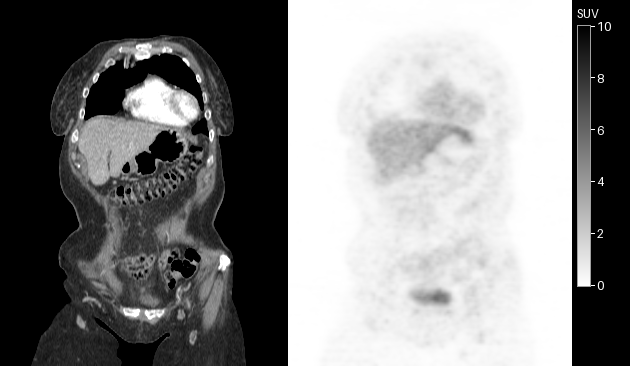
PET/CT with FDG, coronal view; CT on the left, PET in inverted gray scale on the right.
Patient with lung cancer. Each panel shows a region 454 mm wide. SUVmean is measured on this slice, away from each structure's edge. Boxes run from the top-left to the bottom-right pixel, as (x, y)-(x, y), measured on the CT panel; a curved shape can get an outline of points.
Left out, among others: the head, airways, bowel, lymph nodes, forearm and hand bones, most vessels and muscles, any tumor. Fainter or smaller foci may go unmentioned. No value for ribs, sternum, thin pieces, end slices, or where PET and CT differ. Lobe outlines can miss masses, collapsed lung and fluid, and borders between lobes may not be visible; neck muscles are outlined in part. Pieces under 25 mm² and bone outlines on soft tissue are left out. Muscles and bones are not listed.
The plane lies in the front part of the trunk.
Structures:
Urinary bladder: (141, 295)-(157, 303)
Liver: (78, 116)-(166, 185); SUVmean 2.9
Left lower lobe: (192, 120)-(206, 132)
Right middle lobe: (85, 81)-(133, 117); SUVmean 0.4, well below the liver
Left upper lobe: outline (162, 54) (177, 56) (193, 73) (201, 92) (202, 108) (200, 108) (198, 99) (187, 89) (169, 82) (156, 72) (149, 72) (145, 67) (144, 60) (150, 60) (153, 56) (161, 56); SUVmean 0.5, well below the liver
Right upper lobe: (99, 62)-(144, 82); SUVmean 0.7, well below the liver
Stomach: (120, 130)-(187, 175); SUVmean 1.6; within 1 cm of its outline or inside it: peak SUV 4.8 in this picture
Myocardium: (167, 90)-(199, 123); SUVmean 1.9, below the liver
Left ventricle: (176, 96)-(195, 117); SUVmean 2.2, below the liver
Right ventricle: (129, 79)-(185, 127); SUVmean 2.2, below the liver